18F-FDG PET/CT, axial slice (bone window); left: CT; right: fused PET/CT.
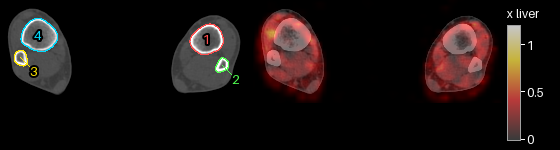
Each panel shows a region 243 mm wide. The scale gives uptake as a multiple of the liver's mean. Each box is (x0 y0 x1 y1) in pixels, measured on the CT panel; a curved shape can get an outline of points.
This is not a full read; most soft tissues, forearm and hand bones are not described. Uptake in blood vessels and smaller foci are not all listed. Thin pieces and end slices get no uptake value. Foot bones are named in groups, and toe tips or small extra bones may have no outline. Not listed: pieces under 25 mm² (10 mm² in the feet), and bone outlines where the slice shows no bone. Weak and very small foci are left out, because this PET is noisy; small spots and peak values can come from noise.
The slice passes through the lower legs.
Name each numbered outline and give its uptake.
1: left tibia, mean uptake 0.1 times the liver's
2: left fibula
3: right fibula
4: right tibia, mean uptake 0.1 times the liver's